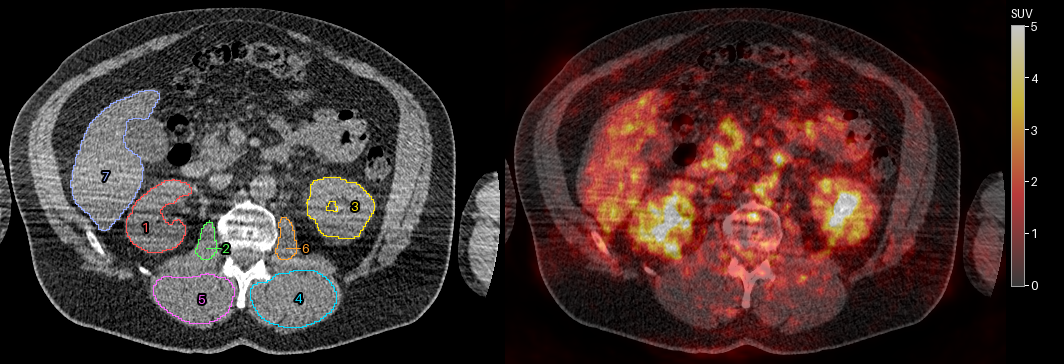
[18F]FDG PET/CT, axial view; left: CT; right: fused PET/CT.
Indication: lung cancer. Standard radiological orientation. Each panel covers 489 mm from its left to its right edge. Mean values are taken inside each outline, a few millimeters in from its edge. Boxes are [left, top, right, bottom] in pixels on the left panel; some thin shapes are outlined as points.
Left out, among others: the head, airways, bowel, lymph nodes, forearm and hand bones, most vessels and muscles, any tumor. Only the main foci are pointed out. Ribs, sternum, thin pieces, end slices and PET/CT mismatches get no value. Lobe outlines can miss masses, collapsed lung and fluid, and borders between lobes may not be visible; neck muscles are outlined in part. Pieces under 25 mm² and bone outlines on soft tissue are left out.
The slice passes through the abdomen.
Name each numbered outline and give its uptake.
1: right kidney, mean SUV 3.4
2: right psoas muscle, mean SUV 0.9
3: left kidney, mean SUV 3.1
4: left paraspinal muscles, mean SUV 0.8
5: right paraspinal muscles, mean SUV 0.6
6: left psoas muscle, mean SUV 1.5
7: liver, mean SUV 1.9
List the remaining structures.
Gallbladder: [124, 117, 166, 161]; mean SUV 1.5
Pancreas: [201, 131, 239, 169]; mean SUV 2.4 away from the focus
Aorta: [250, 174, 276, 201]; mean SUV 2.6
IVC: [209, 173, 231, 189]; mean SUV 1.3
Vertebrae (parts of two levels): [218, 200, 276, 252] and [221, 257, 232, 273] and [257, 259, 269, 279] and outline 232,265 243,273 256,267 259,273 259,278 255,276 246,285 243,306 240,307 237,304 240,295 237,277 229,276 227,273; mean SUV 1.7
Right rib: [86, 225, 102, 252]
On PET there is increased uptake at [323, 192, 352, 227], in or next to the left kidney (peak above the display maximum of SUV 5). Increased uptake in or close to the right kidney lies at [135, 194, 184, 256] and [145, 206, 155, 218]; highest among them: peak above the display maximum of SUV 5.
There is a focus of increased uptake in the pancreas (SUV up to 4.6 here), at [210, 147, 217, 153].